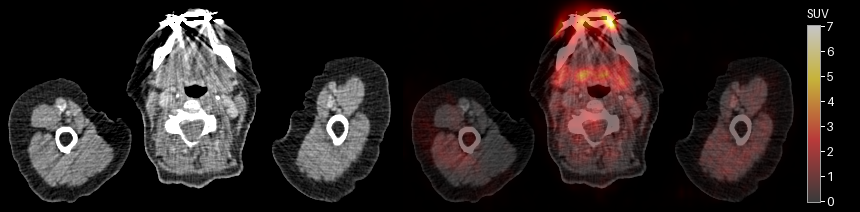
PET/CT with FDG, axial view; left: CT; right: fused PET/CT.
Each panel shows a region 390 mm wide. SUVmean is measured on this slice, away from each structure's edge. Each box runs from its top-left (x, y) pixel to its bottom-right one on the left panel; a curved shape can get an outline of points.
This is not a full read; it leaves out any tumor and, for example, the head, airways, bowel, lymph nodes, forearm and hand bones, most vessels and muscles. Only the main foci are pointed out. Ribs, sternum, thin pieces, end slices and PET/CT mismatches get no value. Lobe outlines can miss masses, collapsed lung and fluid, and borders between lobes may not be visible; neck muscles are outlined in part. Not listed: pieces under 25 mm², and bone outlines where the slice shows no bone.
Level of the middle cervical spine.
| Structure | Location | Uptake |
|---|---|---|
| left humerus | (327, 115) to (347, 145) | mean SUV 0.3 |
| right humerus | (56, 127) to (76, 153) | mean SUV 0.7 |
| cervical vertebrae (parts of three levels) | (184, 100) to (199, 108) and (166, 109) to (215, 134) and (184, 138) to (194, 145) | - |
There is a focus of increased uptake at the level of the middle of the neck, over 4 cm in front of the spine, near the midline (SUV up to 6.5 here), at (173, 11) to (214, 30). There is a focus of increased uptake at the level of the middle of the neck, right of the midline, in front of the spine (SUV up to 4.2 here), at (173, 70) to (187, 80). Focal uptake at the level of the middle of the neck, near the midline, in front of the spine, at (193, 70) to (206, 78): SUV up to 3.7 here.